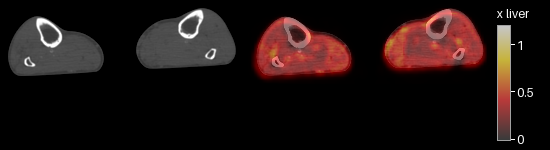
[18F]FDG PET/CT, axial view (bone window); CT on the left, PET fused with CT on the right.
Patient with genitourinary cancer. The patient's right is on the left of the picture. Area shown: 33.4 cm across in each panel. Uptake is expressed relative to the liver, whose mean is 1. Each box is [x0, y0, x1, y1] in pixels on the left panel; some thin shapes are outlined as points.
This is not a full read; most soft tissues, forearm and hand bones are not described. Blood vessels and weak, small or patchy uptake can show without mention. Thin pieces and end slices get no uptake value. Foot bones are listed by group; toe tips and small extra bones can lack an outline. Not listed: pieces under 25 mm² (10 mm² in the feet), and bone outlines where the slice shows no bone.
The slice passes through the lower legs.
On this slice:
Left fibula: [205, 48, 216, 59]
Right fibula: [24, 57, 34, 67]
Left tibia: [178, 9, 203, 39]; mean uptake 0.2 times the liver's
Right tibia: [35, 17, 62, 49]; mean uptake 0.2 times the liver's